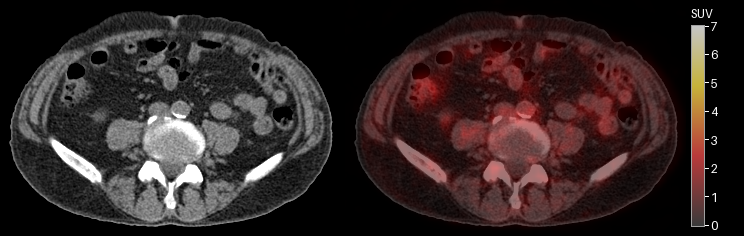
PET/CT with FDG, axial view; left: CT; right: fused PET/CT.
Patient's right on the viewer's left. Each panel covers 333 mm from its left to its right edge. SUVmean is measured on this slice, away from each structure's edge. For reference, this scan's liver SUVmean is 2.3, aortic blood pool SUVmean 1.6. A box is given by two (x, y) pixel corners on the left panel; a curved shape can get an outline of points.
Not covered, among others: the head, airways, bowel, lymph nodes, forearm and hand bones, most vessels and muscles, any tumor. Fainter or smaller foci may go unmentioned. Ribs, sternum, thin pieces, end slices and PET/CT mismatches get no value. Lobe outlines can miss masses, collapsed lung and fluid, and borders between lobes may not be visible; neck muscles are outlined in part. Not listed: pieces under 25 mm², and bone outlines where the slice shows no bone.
Level of the iliac crests.
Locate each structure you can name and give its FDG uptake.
Structures:
Right kidney: (94, 112)-(104, 121)
Aorta: (174, 102)-(188, 114)
IVC: (149, 102)-(168, 113)
Left paraspinal muscles: (180, 183)-(236, 219); mean SUV 0.7
Right paraspinal muscles: (106, 177)-(162, 218); mean SUV 0.6
Left psoas muscle: (203, 122)-(236, 154); mean SUV 1.1
Right psoas muscle: (106, 118)-(141, 150); mean SUV 1.3
Left iliac bone: outline (279, 152) (282, 152) (281, 161) (269, 173) (245, 184) (245, 175) (251, 169)
Right iliac bone: outline (51, 137) (95, 166) (101, 174) (101, 182) (92, 182) (63, 161) (49, 142); mean SUV 1.1
Vertebrae (parts of two levels): (169, 122)-(204, 148) and (139, 160)-(158, 179) and (186, 165)-(202, 181) and (146, 168)-(165, 184) and outline (185, 171) (192, 172) (196, 181) (183, 181) (179, 185) (174, 185) (172, 194) (175, 205) (168, 207) (165, 202) (169, 191) (168, 185) (175, 182)